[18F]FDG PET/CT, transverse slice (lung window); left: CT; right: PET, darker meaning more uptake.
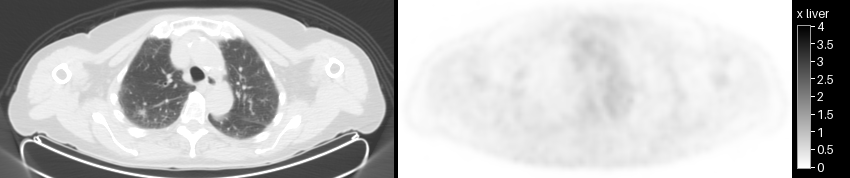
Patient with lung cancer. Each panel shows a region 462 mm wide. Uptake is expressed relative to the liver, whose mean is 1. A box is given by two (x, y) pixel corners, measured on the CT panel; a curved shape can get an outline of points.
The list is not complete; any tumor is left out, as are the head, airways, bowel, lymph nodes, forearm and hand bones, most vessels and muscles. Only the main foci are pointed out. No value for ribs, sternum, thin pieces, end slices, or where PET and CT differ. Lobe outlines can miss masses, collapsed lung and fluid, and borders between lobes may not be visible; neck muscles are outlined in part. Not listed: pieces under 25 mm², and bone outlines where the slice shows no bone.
The slice passes through the chest.
Structures:
Left lower lobe: (208, 112)-(266, 140); mean uptake 0.3 times the liver's
Left upper lobe: (218, 38)-(278, 124); mean uptake 0.2 times the liver's
Right upper lobe: (119, 37)-(194, 128); mean uptake 0.3 times the liver's
Aorta: (189, 39)-(223, 69) and (207, 85)-(232, 115); mean uptake 0.7 times the liver's
Left deep back muscles: (197, 135)-(221, 153); mean uptake 0.4 times the liver's
Right deep back muscles: (163, 135)-(188, 152); mean uptake 0.4 times the liver's
Left humerus: (326, 58)-(343, 77); mean uptake 0.1 times the liver's
Right humerus: (52, 63)-(70, 83); mean uptake 0.2 times the liver's
Left scapula: outline (296, 115) (299, 116) (300, 120) (295, 127) (288, 128) (279, 137) (273, 147) (262, 152) (257, 152) (257, 149) (270, 147) (291, 119)
Right scapula: outline (95, 113) (100, 113) (102, 115) (111, 133) (121, 145) (135, 150) (136, 153) (134, 154) (126, 151) (119, 146) (107, 128) (93, 118) (93, 114)
Sternum: (170, 17)-(221, 35)
Vertebrae (parts of two levels): (191, 92)-(202, 100) and (182, 98)-(204, 123) and outline (180, 127) (183, 127) (192, 134) (201, 129) (207, 131) (196, 140) (193, 146) (193, 156) (189, 154) (191, 150) (189, 140) (177, 130); mean uptake 0.7 times the liver's
Right ribs: (152, 28)-(157, 34) and (118, 66)-(126, 81) and (111, 94)-(116, 104) and (115, 111)-(123, 121) and (130, 129)-(145, 136)
Left ribs: (265, 60)-(274, 77) and (280, 93)-(284, 104) and (274, 114)-(281, 125) and (254, 133)-(267, 142)